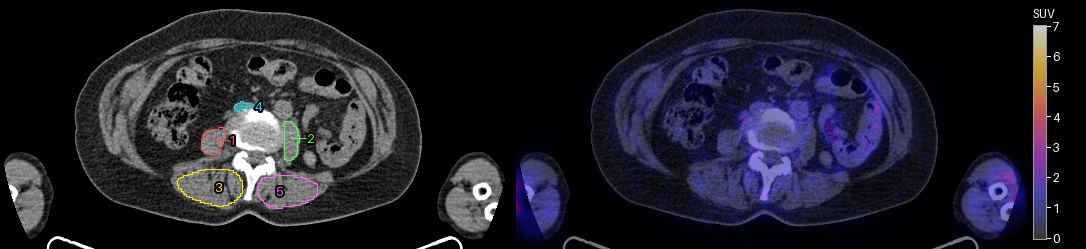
PET/CT with FDG, axial slice; left: CT; right: fused PET/CT.
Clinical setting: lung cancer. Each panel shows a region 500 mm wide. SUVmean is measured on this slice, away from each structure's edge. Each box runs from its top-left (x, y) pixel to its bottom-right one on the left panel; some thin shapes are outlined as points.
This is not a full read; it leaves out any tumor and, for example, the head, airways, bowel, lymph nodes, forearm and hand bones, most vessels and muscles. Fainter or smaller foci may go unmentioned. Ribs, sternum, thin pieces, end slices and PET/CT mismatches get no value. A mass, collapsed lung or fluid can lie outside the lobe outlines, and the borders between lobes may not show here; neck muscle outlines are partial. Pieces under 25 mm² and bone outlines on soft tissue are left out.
Abdominal level.
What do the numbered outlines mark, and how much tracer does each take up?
1: right psoas, SUVmean about 0.8
2: left psoas, SUVmean about 0.8
3: right deep back muscles, SUVmean about 0.8
4: inferior vena cava
5: left deep back muscles, SUVmean about 0.8
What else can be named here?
Vertebrae (parts of two levels): (246, 109) to (277, 128) and (232, 134) to (253, 148) and (232, 152) to (247, 168) and (266, 157) to (276, 174) and outline (240, 160) (245, 161) (252, 170) (267, 164) (268, 173) (266, 171) (260, 174) (254, 181) (250, 199) (244, 199) (248, 189) (248, 177) (242, 169) (238, 168)